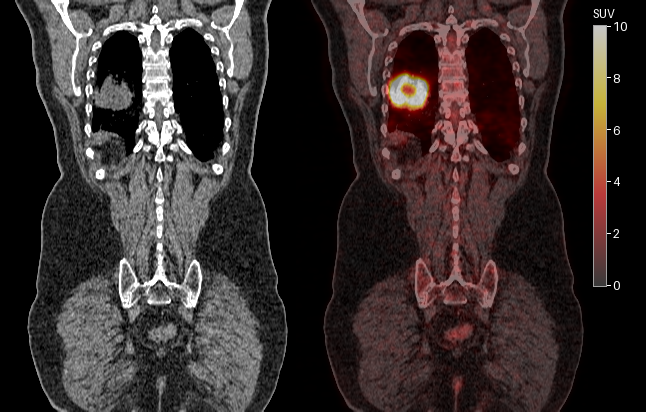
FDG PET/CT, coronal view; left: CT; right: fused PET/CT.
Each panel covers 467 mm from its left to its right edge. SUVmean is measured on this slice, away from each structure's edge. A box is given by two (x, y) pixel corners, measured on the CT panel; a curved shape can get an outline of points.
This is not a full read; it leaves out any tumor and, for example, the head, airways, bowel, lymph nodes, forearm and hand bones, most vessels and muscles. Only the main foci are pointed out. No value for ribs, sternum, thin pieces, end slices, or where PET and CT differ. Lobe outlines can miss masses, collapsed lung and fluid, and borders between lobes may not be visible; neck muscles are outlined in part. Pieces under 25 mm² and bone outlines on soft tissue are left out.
The plane lies in the back part of the trunk.
Structures:
Liver: (94, 133)-(108, 143)
Left lower lobe: (169, 32)-(222, 153); SUVmean 0.9
Right lower lobe: (110, 52)-(140, 74) and (116, 116)-(133, 143) and (105, 124)-(114, 130) and (102, 118)-(105, 121) and (138, 88)-(140, 93)
Left upper lobe: (173, 30)-(194, 42)
Right upper lobe: (96, 32)-(139, 72); SUVmean 0.7
Left deep back muscles: (164, 152)-(210, 280) and (158, 0)-(178, 21); SUVmean 0.8
Right deep back muscles: (113, 154)-(156, 280) and (129, 0)-(150, 23); SUVmean 0.8
Left gluteus maximus: (191, 272)-(255, 407); SUVmean 0.5
Right gluteus maximus: (61, 273)-(131, 409); SUVmean 0.6
Left ilium: (183, 258)-(201, 304); SUVmean 1.3
Right ilium: (119, 258)-(136, 304); SUVmean 1.6
Sacrum: (127, 268)-(190, 306); SUVmean 1.3
Left scapula: outline (235, 0) (242, 0) (242, 5) (228, 30) (232, 47) (232, 72) (231, 76) (229, 76) (227, 69) (230, 65) (230, 47) (224, 32) (210, 25) (210, 21) (215, 22) (218, 26) (226, 26) (233, 16)
Right scapula: outline (52, 0) (67, 0) (67, 16) (75, 32) (83, 34) (84, 32) (89, 32) (89, 28) (93, 30) (92, 35) (82, 35) (78, 39) (78, 50) (73, 67) (73, 83) (76, 88) (78, 86) (79, 95) (75, 95) (71, 81) (72, 58) (76, 48) (76, 37) (66, 27); SUVmean 0.9
Vertebrae (parts of 17 levels): (153, 6)-(156, 12) and (150, 15)-(159, 23) and (157, 21)-(177, 35) and (132, 22)-(154, 33) and (143, 34)-(149, 44) and (160, 34)-(165, 44) and (143, 51)-(166, 65) and (144, 67)-(167, 80) and (145, 81)-(168, 93) and (158, 94)-(168, 106) and (147, 96)-(156, 106) and (149, 109)-(153, 117) and (164, 109)-(168, 117) and (144, 122)-(173, 145) and (143, 144)-(149, 151) and (171, 144)-(177, 151) and (155, 146)-(164, 160) and (157, 169)-(161, 181) and (155, 187)-(163, 201) and (157, 206)-(161, 218) and (157, 225)-(160, 235) and (157, 243)-(161, 250) and (157, 255)-(161, 263); SUVmean 1.9
Right ribs: (105, 22)-(131, 35) and (138, 36)-(142, 42) and (93, 43)-(100, 50) and (142, 49)-(145, 55) and (89, 56)-(95, 65) and (87, 71)-(92, 80) and (86, 86)-(91, 96) and (143, 92)-(145, 96) and (86, 105)-(90, 113) and (143, 109)-(147, 113) and (139, 122)-(145, 128) and (86, 124)-(89, 136) and (135, 140)-(141, 151) and (87, 148)-(92, 156) and (96, 169)-(104, 177)
Left ribs: (179, 19)-(198, 27) and (205, 34)-(211, 40) and (167, 36)-(172, 42) and (212, 47)-(217, 53) and (165, 49)-(168, 55) and (216, 62)-(222, 70) and (219, 79)-(224, 87) and (223, 96)-(226, 106) and (169, 105)-(173, 113) and (226, 118)-(229, 130) and (173, 120)-(180, 130) and (179, 140)-(189, 151) and (223, 142)-(227, 153) and (213, 163)-(220, 173)
An area of increased uptake lies in the chest, right of the midline, covering (91, 71)-(134, 109); peak above SUV 10, the top of the scale.